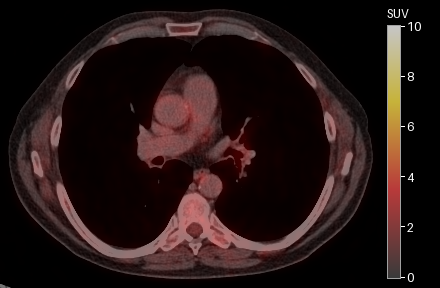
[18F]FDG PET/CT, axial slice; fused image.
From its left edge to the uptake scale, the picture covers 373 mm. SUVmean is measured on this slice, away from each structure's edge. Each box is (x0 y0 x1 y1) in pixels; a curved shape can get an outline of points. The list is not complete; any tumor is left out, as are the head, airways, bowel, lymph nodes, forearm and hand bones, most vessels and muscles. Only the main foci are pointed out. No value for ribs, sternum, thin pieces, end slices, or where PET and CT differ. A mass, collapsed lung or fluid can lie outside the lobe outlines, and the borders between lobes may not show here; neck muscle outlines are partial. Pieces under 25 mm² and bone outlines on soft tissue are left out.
The slice passes through the chest.
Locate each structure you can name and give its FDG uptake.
Structures:
Lower lobe of the left lung: (211 119 327 240); mean SUV 0.3
Lower lobe of the right lung: (71 161 192 246); mean SUV 0.4
Upper lobe of the left lung: (186 36 321 149); mean SUV 0.3
Upper lobe of the right lung: (60 38 189 198); mean SUV 0.2
Aorta: (154 95 187 124) and (199 173 222 197); mean SUV 1.4
Pulmonary artery: outline 196,74 209,78 215,85 216,104 212,117 192,144 179,154 143,158 140,147 146,141 168,133 179,133 190,126 190,107 183,90 186,79 and (245 153 253 161); mean SUV 1.4
Left paraspinal muscles: (200 244 241 263); mean SUV 1.1
Right paraspinal muscles: (153 245 190 264); mean SUV 1.1
Left scapula: (341 153 351 174)
Right scapula: (32 152 42 175)
Sternum: (166 23 201 35)
Vertebrae (parts of two levels): outline 188,195 201,196 207,202 209,227 229,239 229,246 219,246 207,235 200,237 202,224 191,221 184,228 192,238 190,240 183,237 167,251 162,249 163,242 179,230 179,205 and (190 242 201 254)
Right ribs: (66 62 82 89) and (51 118 61 146) and outline 57,185 64,188 88,232 116,250 144,247 162,233 173,216 176,227 149,254 135,257 103,254 71,223 60,203
Left ribs: (296 64 315 87) and (325 113 335 141) and outline 330,178 332,186 318,217 287,246 278,249 237,246 211,223 211,217 215,215 226,228 243,239 275,244 307,220